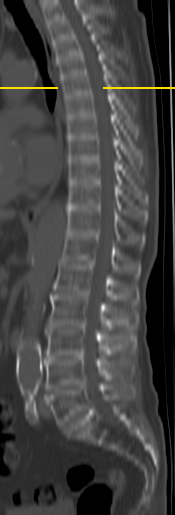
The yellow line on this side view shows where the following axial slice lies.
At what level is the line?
The slice is at T5.
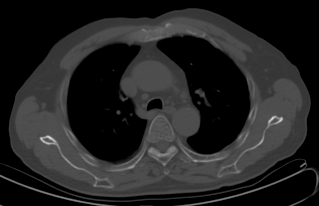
CT, axial slice, bone window.
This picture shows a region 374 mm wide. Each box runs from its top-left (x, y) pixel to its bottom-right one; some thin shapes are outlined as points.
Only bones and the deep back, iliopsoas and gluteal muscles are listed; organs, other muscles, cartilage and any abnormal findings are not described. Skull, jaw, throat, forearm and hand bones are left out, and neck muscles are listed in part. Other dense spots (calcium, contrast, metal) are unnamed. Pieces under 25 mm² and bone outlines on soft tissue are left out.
[{"structure": "part of T4", "location": "(164, 168) to (168, 173)"}, {"structure": "T5 vertebra", "location": "(148, 115) to (174, 142) and (148, 148) to (177, 165)"}, {"structure": "part of T6", "location": "(168, 146) to (174, 151) and (150, 148) to (156, 151)"}, {"structure": "left 2nd rib", "location": "(210, 39) to (217, 46)"}, {"structure": "left 3rd rib", "location": "(247, 76) to (254, 96)"}, {"structure": "left 4th rib", "location": "(248, 107) to (256, 123)"}, {"structure": "left 5th rib", "location": "(237, 133) to (247, 146)"}, {"structure": "left 6th rib", "location": "outline (178, 143) (197, 156) (219, 153) (222, 158) (209, 161) (194, 161)"}, {"structure": "right 3rd rib", "location": "(60, 78) to (67, 110)"}, {"structure": "right 4th rib", "location": "(65, 129) to (76, 146)"}, {"structure": "right 5th rib", "location": "(82, 155) to (95, 165)"}, {"structure": "right 6th rib", "location": "(115, 144) to (146, 170)"}, {"structure": "sternum", "location": "(142, 25) to (170, 41)"}, {"structure": "left scapula", "location": "outline (274, 115) (281, 117) (281, 121) (269, 126) (264, 133) (262, 142) (240, 156) (236, 163) (239, 171) (226, 171) (218, 175) (223, 166) (233, 163) (246, 149) (260, 141) (268, 120)"}, {"structure": "right scapula", "location": "outline (46, 135) (57, 141) (61, 152) (72, 164) (87, 170) (98, 178) (111, 179) (111, 186) (94, 185) (95, 180) (91, 174) (71, 165) (54, 144) (46, 144) (41, 141) (40, 137)"}, {"structure": "left deep back muscles", "location": "(170, 157) to (192, 173)"}, {"structure": "right deep back muscles", "location": "(136, 160) to (160, 177)"}]